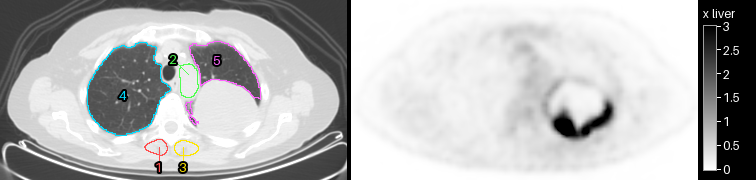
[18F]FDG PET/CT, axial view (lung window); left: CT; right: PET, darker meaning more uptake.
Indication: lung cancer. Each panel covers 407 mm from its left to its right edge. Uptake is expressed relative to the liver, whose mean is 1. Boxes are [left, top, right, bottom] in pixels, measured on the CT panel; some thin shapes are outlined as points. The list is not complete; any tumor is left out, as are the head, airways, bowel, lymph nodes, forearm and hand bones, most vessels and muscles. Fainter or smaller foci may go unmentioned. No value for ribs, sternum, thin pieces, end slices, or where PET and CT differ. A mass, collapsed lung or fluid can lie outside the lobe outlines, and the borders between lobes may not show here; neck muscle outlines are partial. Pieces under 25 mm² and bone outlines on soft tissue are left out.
The slice passes through the chest.
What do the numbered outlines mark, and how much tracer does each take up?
1: right deep back muscles, mean uptake 0.2 times the liver's
2: aorta, mean uptake 0.6 times the liver's
3: left deep back muscles, mean uptake 0.4 times the liver's
4: right upper lobe, mean uptake 0.2 times the liver's
5: left upper lobe, mean uptake 0.2 times the liver's
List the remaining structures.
Left scapula: outline 283,113 289,113 291,117 289,120 280,124 277,132 271,138 257,146 251,147 243,156 237,155 250,146 269,138 276,131 279,117
Right scapula: outline 58,111 65,112 68,126 73,132 85,139 94,141 102,148 109,148 112,151 111,153 99,154 95,145 79,139 70,132 63,119 53,117 53,113
Sternum: [151, 24, 199, 41]
Vertebrae (parts of two levels): [161, 94, 180, 105] and [143, 103, 195, 144]
Right ribs: [94, 49, 109, 68] and [80, 89, 85, 103] and [87, 120, 98, 132] and [115, 135, 135, 142]
Left ribs: [236, 45, 249, 60] and [261, 83, 267, 99] and [184, 117, 194, 129] and [244, 122, 259, 135] and [209, 136, 234, 146]
An area of increased uptake lies in the chest, left of the midline, next to a left rib, covering [200, 100, 262, 139]; peak above 3 times the liver's mean, the top of the scale.